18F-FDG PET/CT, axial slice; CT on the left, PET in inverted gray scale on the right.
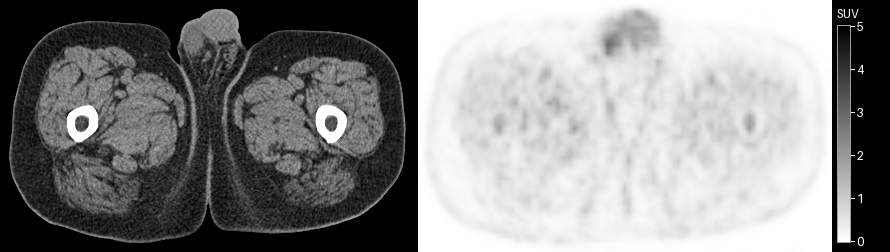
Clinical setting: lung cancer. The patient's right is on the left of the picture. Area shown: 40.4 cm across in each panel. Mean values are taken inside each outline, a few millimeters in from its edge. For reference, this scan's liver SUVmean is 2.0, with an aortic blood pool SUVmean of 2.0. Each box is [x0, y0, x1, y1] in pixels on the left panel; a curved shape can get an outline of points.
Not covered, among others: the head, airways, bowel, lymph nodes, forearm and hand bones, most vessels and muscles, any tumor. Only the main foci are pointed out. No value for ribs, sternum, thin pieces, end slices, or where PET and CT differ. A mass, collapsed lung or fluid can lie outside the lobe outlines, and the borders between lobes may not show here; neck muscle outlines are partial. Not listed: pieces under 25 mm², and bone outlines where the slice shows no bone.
Upper thighs.
| Structure | Location | Uptake |
|---|---|---|
| left gluteus maximus | [292, 159, 348, 201] | SUVmean 0.5 |
| right gluteus maximus | [61, 158, 132, 211] | SUVmean 0.5 |
| left femur | [315, 105, 346, 142] | SUVmean 0.9 |
| right femur | [67, 105, 97, 142] | SUVmean 1.0 |